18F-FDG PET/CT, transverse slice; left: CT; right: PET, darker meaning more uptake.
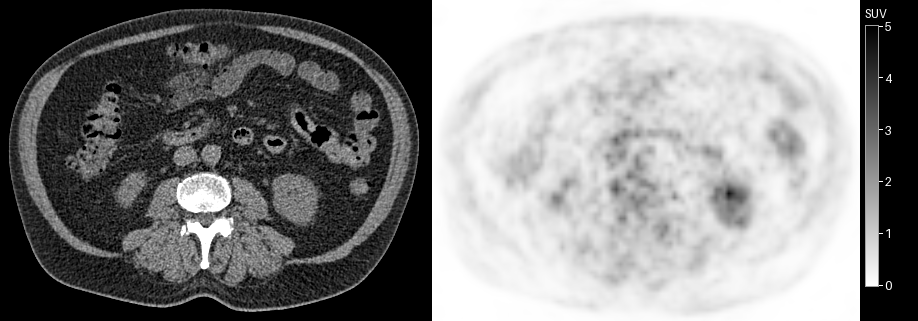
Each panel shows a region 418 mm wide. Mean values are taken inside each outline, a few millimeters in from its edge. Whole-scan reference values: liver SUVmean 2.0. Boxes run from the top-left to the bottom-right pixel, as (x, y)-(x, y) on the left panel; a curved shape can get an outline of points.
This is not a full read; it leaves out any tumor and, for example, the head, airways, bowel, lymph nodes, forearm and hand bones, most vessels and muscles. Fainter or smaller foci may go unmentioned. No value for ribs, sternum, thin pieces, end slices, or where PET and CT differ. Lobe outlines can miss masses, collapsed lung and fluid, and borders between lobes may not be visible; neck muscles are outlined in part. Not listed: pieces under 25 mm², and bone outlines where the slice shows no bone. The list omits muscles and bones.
Abdominal level.
Left kidney, (272, 173)-(317, 224), SUVmean 2.4, above the liver. Right kidney (117, 173)-(145, 206): SUVmean 1.7, similar to the liver. Aorta (201, 145)-(220, 164): SUVmean 1.4, below the liver. The inferior vena cava is at (174, 147)-(196, 166), SUVmean 1.9, similar to the liver.